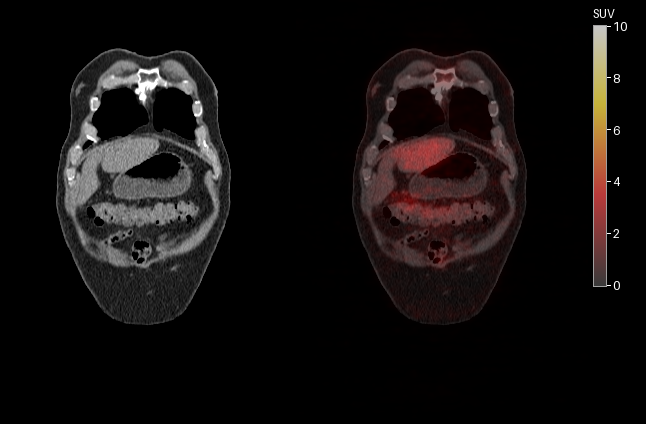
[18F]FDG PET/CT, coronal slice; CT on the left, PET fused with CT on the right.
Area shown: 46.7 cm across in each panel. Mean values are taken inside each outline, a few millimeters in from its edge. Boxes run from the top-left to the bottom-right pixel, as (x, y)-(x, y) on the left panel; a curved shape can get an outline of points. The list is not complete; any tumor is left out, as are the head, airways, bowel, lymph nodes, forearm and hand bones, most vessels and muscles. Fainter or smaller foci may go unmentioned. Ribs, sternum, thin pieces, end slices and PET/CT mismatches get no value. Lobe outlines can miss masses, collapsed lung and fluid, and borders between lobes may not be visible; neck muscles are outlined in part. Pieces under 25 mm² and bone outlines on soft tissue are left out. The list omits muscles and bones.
The plane lies in the front part of the trunk.
| Structure | Location | Uptake |
|---|---|---|
| liver | (76, 137)-(158, 203) | SUVmean about 1.9 |
| right middle lobe | (92, 98)-(147, 138) and (84, 143)-(89, 147) | SUVmean about 0.3 |
| left upper lobe | (153, 90)-(195, 138) | SUVmean about 0.3 |
| right upper lobe | (102, 90)-(133, 102) | - |
| stomach | (113, 154)-(190, 200) | SUVmean about 0.7 |